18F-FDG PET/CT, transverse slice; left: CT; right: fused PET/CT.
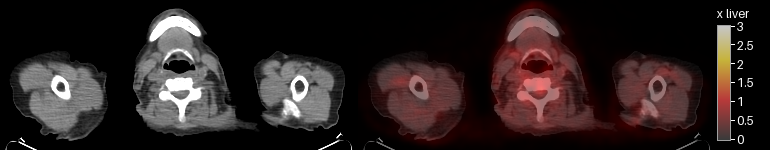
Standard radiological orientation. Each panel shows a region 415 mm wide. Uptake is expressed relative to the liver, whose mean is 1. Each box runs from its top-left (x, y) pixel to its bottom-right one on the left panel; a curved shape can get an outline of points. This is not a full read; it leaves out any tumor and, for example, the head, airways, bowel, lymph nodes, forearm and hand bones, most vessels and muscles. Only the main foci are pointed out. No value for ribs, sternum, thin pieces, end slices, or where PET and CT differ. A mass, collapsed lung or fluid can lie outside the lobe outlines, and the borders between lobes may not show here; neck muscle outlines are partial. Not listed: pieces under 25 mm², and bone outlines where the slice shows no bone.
Level of the middle cervical spine.
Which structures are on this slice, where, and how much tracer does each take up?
Structures:
Left deep back muscles (part): (188, 107) to (205, 122)
Right deep back muscles (part): (160, 109) to (174, 120)
Left humerus: (291, 75) to (307, 100); mean uptake 0.3 times the liver's
Right humerus: (52, 76) to (69, 98); mean uptake 0.3 times the liver's
Left scapula: (286, 102) to (297, 114)
Cervical vertebrae (parts of two levels): (166, 78) to (186, 88) and outline (187, 79) (191, 80) (193, 89) (201, 88) (200, 95) (186, 104) (184, 118) (180, 120) (177, 104) (171, 99) (162, 99) (159, 94) (166, 91) (178, 100) (185, 99) (190, 93) (188, 89) (169, 89) (168, 86) (179, 89)